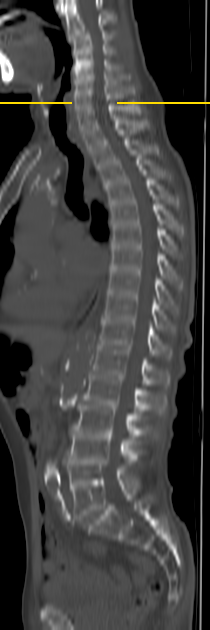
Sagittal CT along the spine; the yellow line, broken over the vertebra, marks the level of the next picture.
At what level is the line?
The line runs through the body of C7.
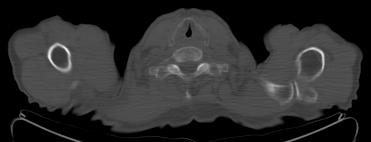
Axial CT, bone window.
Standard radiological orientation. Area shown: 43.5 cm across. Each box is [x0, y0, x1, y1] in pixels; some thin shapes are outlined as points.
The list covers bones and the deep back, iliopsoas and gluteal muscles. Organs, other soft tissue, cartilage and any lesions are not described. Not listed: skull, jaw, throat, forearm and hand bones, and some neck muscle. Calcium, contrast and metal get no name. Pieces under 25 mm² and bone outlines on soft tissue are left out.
The C7 vertebra is at [160, 47, 202, 62] and [171, 69, 186, 79] and [194, 67, 206, 76]. Part of T1 at [155, 64, 178, 78] and [199, 63, 220, 75]. Left rib 1 at [220, 64, 228, 70]. Left clavicle at [264, 81, 294, 103]. The left humerus is at [296, 46, 324, 82]. The right humerus is at [47, 42, 71, 73]. Left scapula: [293, 79, 316, 101]. Left paraspinal muscles: [196, 79, 215, 99]. Right paraspinal muscles: [159, 79, 181, 101].